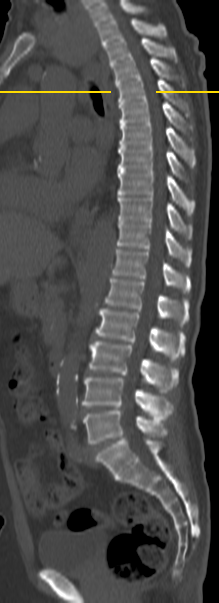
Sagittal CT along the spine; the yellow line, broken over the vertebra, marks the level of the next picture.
The line runs through the body of T5.
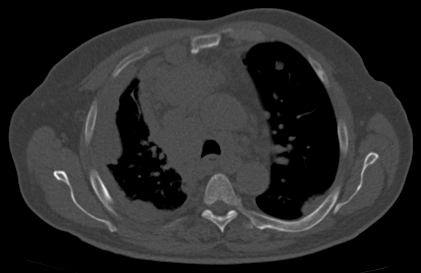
Transverse CT slice, bone window.
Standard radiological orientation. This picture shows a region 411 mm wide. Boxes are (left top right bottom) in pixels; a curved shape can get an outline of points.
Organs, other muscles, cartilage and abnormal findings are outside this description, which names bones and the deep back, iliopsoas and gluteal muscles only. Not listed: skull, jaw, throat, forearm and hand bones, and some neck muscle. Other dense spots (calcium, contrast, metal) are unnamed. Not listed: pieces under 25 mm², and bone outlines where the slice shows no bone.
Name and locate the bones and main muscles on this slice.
Labeled structures:
- T5 vertebra: (204 174 235 204) and (202 211 237 231)
- Left 4th rib: (309 57 328 87)
- Left 5th rib: (338 121 348 154)
- Left 6th rib: outline 336,189 337,197 328,213 317,224 300,231 257,227 236,205 239,198 248,210 276,220 297,221 314,212
- Right 3rd rib: (113 49 146 77)
- Right 4th rib: (85 103 95 142)
- Right 5th rib: outline 91,172 95,172 103,183 112,200 110,207 117,216 108,210 99,199 91,184
- Right 6th rib: (160 219 182 229)
- Sternum: (191 31 221 52)
- Left scapula: outline 370,152 376,153 378,157 365,169 360,188 346,203 335,210 336,204 347,200 357,188 365,157
- Right scapula: outline 55,170 65,172 76,201 86,211 107,220 115,229 111,230 105,223 80,209 73,201 69,187 54,176
- Left deep back muscles: (227 221 263 244)
- Right deep back muscles: (179 220 217 242)